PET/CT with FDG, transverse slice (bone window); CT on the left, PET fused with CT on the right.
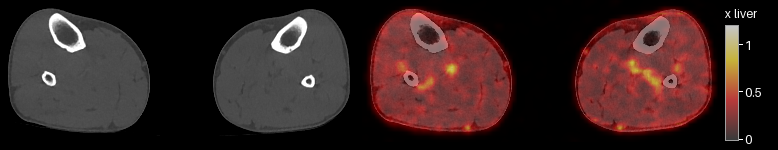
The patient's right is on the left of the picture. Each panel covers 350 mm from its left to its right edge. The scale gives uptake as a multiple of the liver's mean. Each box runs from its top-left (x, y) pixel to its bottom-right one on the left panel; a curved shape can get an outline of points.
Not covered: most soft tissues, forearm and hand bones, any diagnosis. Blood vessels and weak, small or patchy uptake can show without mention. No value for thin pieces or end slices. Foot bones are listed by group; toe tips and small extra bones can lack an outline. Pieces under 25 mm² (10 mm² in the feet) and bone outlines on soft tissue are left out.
Lower legs.
Left fibula: (302, 74) to (315, 88). The right fibula is at (41, 69) to (55, 87). The left tibia is at (271, 15) to (308, 54), mean uptake 0.1 times the liver's. Right tibia (48, 12) to (86, 53): mean uptake 0.1 times the liver's.